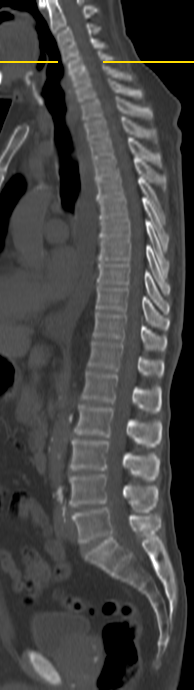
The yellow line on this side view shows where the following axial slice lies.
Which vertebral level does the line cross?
Level: C5.
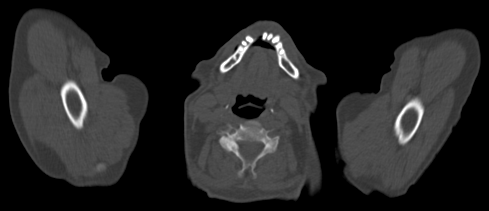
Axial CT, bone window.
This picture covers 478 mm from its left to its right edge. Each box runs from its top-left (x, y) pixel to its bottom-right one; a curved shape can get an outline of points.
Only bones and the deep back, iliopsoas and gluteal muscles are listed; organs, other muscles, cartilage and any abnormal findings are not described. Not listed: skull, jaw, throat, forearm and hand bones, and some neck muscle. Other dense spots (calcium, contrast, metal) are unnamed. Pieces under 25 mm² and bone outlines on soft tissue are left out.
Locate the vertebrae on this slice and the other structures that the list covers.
Structures:
Part of C4: (247, 120) to (258, 124)
C5 vertebra: outline (227, 125) (233, 128) (241, 125) (253, 130) (263, 128) (269, 131) (266, 135) (271, 139) (278, 136) (274, 152) (265, 153) (255, 162) (252, 170) (255, 178) (250, 167) (239, 176) (242, 160) (219, 142) (222, 136) (218, 133) (226, 131)
Left humerus: (394, 97) to (424, 145)
Right humerus: (60, 78) to (87, 130)
Right scapula: (96, 165) to (104, 171)
Left deep back muscles (part): (258, 162) to (277, 179)
Right deep back muscles (part): (216, 163) to (232, 176)